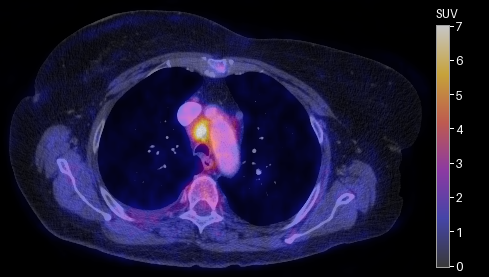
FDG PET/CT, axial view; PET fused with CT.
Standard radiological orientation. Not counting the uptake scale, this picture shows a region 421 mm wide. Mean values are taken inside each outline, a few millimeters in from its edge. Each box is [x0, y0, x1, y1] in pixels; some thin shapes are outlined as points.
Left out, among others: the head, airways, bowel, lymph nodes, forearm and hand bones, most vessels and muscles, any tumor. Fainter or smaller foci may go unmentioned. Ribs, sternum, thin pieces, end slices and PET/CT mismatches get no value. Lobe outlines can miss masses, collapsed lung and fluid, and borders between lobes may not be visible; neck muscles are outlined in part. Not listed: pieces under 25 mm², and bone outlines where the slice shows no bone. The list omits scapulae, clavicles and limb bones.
The slice passes through the chest.
Structures:
Lower lobe of the left lung: [237, 212, 276, 223]
Upper lobe of the left lung: [218, 73, 319, 220]; mean SUV 0.5
Upper lobe of the right lung: [98, 69, 202, 208]; mean SUV 0.5
Aorta: [211, 119, 237, 172]; mean SUV 2.9
Left paraspinal muscles: [205, 224, 236, 243]; mean SUV 1.4
Right paraspinal muscles: [162, 221, 196, 240]; mean SUV 1.3
Sternum: [203, 58, 230, 76]
Vertebra: [174, 176, 224, 231]; mean SUV 2.6
Right ribs: [148, 61, 170, 75] and [94, 121, 104, 154] and [101, 190, 134, 220]
Left ribs: [311, 118, 322, 145] and outline 315,187 318,187 318,192 307,212 298,222 282,229 291,222 305,205
There is a focus of increased uptake in the chest, near the midline, next to the aorta (peak above the display maximum of SUV 7), at [191, 116, 212, 144].